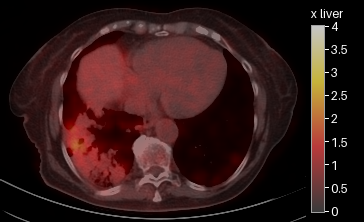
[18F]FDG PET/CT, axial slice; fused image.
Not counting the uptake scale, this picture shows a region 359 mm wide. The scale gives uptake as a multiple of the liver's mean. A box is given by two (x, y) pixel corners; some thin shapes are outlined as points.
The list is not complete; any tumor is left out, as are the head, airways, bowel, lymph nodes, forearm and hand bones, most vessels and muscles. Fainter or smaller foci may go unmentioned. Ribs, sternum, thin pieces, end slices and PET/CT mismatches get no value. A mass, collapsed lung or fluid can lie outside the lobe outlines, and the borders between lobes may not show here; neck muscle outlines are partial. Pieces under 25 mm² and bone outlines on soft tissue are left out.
Level of the lung bases and upper abdomen.
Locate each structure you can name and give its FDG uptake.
Liver (78, 47)-(120, 100): mean uptake on this slice 0.9 times the whole liver's mean. Lower lobe of the left lung, (174, 93)-(252, 186), about 0.2 x liver. The upper lobe of the left lung is at (220, 50)-(252, 95). Heart muscle outline (208, 49) (219, 52) (227, 65) (226, 78) (219, 94) (208, 107) (196, 114) (174, 113) (170, 106) (191, 106) (201, 101) (213, 89) (222, 71) (221, 60) (212, 54) (198, 59) (171, 86) (166, 99) (162, 94) (161, 84) (188, 58): about 0.6 x liver. Right atrium, (126, 58)-(157, 100), about 0.8 x liver. Left ventricle (167, 55)-(221, 106): about 0.6 x liver. Right ventricle (136, 37)-(207, 84): about 0.6 x liver. The aorta is at (156, 119)-(178, 142), about 0.6 x liver. IVC: (125, 99)-(145, 114). The left paraspinal muscles are at (161, 185)-(196, 198), about 0.3 x liver. Right paraspinal muscles, (121, 186)-(153, 200), about 0.5 x liver. Sternum at (154, 28)-(167, 35). Vertebrae (parts of two levels) (135, 138)-(179, 189) and (153, 191)-(160, 201): about 0.7 x liver. Right ribs: (100, 29)-(105, 33) and (71, 48)-(80, 60) and (60, 73)-(66, 86) and (59, 106)-(62, 122) and (62, 146)-(79, 178) and (94, 186)-(121, 195). Left ribs at (213, 33)-(232, 52) and (243, 61)-(251, 73) and (252, 83)-(257, 96) and (254, 116)-(256, 130) and (227, 157)-(247, 182) and (186, 181)-(203, 190).